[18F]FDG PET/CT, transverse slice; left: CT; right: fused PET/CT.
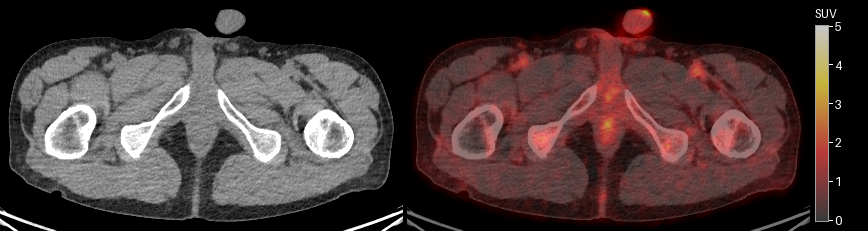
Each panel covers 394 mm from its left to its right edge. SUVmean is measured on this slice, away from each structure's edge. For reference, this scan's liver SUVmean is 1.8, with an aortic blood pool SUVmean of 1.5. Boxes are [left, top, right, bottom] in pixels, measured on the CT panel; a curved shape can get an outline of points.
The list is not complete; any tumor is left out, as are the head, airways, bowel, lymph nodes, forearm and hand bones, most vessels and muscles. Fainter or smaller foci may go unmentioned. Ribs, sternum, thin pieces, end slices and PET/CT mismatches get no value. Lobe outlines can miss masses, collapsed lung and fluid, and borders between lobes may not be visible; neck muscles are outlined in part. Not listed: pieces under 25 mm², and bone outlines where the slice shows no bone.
Pelvis.
[{"structure": "left gluteus maximus", "location": "[215, 159, 352, 203]", "uptake": "mean SUV 0.5"}, {"structure": "right gluteus maximus", "location": "[36, 158, 178, 200]", "uptake": "mean SUV 0.5"}, {"structure": "left iliopsoas muscle", "location": "[305, 93, 322, 110]"}, {"structure": "right iliopsoas muscle", "location": "[72, 72, 104, 101]", "uptake": "mean SUV 0.5"}, {"structure": "left ischiopubic ramus and ischium", "location": "outline 217,90 252,126 274,131 280,136 279,150 270,160 263,162 255,156 245,136 221,108", "uptake": "mean SUV 1.2"}, {"structure": "right ischiopubic ramus and ischium", "location": "outline 187,85 189,93 183,104 156,123 142,150 132,157 121,143 122,129 152,121", "uptake": "mean SUV 1.4"}, {"structure": "left femur", "location": "[305, 110, 353, 158]", "uptake": "mean SUV 0.9"}, {"structure": "right femur", "location": "[44, 104, 95, 158]", "uptake": "mean SUV 0.6"}]